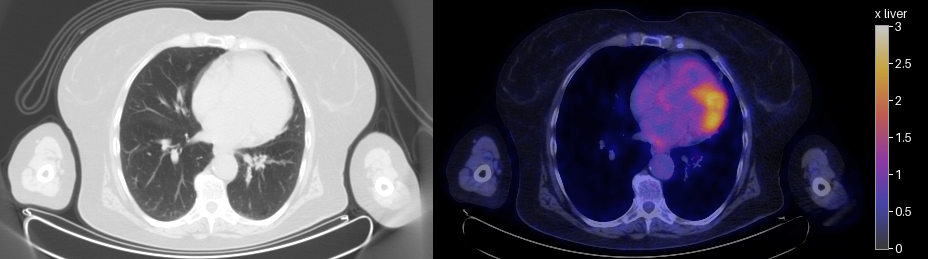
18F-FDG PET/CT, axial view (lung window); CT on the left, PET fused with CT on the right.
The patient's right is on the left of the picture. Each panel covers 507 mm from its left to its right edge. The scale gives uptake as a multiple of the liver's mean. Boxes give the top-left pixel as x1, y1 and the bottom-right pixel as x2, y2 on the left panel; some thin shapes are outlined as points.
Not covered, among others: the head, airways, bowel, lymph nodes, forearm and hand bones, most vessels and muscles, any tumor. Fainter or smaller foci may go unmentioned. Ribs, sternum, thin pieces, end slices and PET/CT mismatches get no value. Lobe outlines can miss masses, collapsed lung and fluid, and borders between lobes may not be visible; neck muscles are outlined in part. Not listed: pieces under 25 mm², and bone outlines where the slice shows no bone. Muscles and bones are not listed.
The slice passes through the chest.
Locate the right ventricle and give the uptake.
At x1=226 y1=58 x2=277 y2=89; mean uptake 1.0 times the liver's.
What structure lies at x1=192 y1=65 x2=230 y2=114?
Right atrium, mean uptake 0.9 times the liver's.
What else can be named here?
Right lower lobe: x1=119 y1=121 x2=211 y2=220; mean uptake 0.2 times the liver's
Left ventricle: x1=236 y1=95 x2=278 y2=130; mean uptake 1.1 times the liver's
Right middle lobe: x1=120 y1=47 x2=225 y2=127; mean uptake 0.1 times the liver's
Aorta: x1=212 y1=155 x2=237 y2=179; mean uptake 0.7 times the liver's
Myocardium: x1=244 y1=85 x2=288 y2=138; mean uptake 1.7 times the liver's
Left lower lobe: x1=226 y1=140 x2=303 y2=219; mean uptake 0.3 times the liver's
Left atrium: x1=204 y1=110 x2=251 y2=144; mean uptake 0.8 times the liver's
Left upper lobe: x1=277 y1=96 x2=305 y2=142 and x1=266 y1=53 x2=279 y2=67 and x1=287 y1=76 x2=293 y2=86